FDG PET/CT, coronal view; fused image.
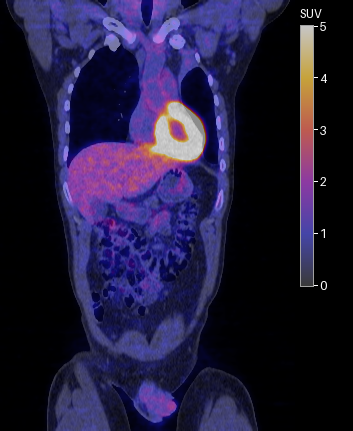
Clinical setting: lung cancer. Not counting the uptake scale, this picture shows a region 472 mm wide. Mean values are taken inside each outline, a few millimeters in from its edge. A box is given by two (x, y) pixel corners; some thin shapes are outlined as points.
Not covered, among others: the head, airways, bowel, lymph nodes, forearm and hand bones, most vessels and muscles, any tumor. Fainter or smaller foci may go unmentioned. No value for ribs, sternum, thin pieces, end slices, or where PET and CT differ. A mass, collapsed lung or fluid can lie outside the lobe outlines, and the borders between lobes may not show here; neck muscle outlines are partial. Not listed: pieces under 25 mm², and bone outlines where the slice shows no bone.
The plane lies in the middle of the trunk.
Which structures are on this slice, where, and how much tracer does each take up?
Gallbladder (89, 199)-(106, 220): SUVmean 1.2. Liver, (67, 142)-(182, 224), SUVmean 2.1. The left lower lobe is at (203, 135)-(217, 162). Right lower lobe (67, 124)-(125, 164): SUVmean 0.4. The right middle lobe is at (70, 99)-(135, 136), SUVmean 0.4. Left upper lobe, (180, 67)-(217, 145), SUVmean 0.9. Right upper lobe, (71, 45)-(137, 102), SUVmean 0.4. The pancreas is at (143, 195)-(158, 207). Stomach, (156, 165)-(192, 201) and (116, 204)-(150, 222), SUVmean 1.2. Left thyroid lobe, (151, 0)-(164, 23), SUVmean 1.3. Right thyroid lobe at (133, 0)-(141, 23). Myocardium, outline (170, 109) (184, 112) (198, 127) (202, 137) (202, 145) (198, 155) (176, 155) (168, 151) (163, 145) (158, 134) (158, 120) (164, 124) (167, 138) (171, 145) (182, 154) (192, 154) (199, 145) (197, 133) (193, 127) (186, 119) (169, 117), above SUV 5, the top of the scale. Right atrium, (127, 101)-(153, 141), SUVmean 1.2. The left ventricle is at (159, 111)-(198, 153), above SUV 5, the top of the scale. Right ventricle (142, 120)-(167, 151): SUVmean 3.8. Aorta (142, 52)-(165, 111): SUVmean 1.3. Main pulmonary artery, (160, 75)-(177, 104), SUVmean 1.4. Left clavicle (154, 19)-(178, 42): SUVmean 0.9. The right clavicle is at (103, 17)-(134, 42), SUVmean 0.8. The right ribs are at (104, 36)-(118, 50) and (88, 51)-(93, 59) and (74, 67)-(79, 76) and (68, 84)-(72, 93) and (65, 101)-(69, 110) and (65, 122)-(69, 132) and (63, 146)-(67, 158) and (62, 182)-(70, 200). Left ribs at (169, 36)-(184, 48) and (196, 54)-(198, 61) and (208, 75)-(212, 85) and (213, 96)-(217, 104) and (216, 116)-(219, 128) and (219, 137)-(223, 149) and (220, 159)-(225, 170) and (216, 189)-(222, 207).